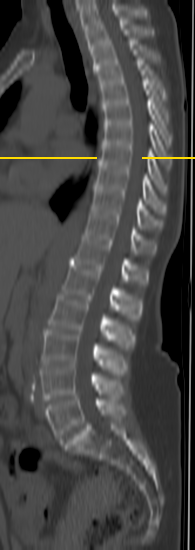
The yellow line on this side view shows where the following axial slice lies.
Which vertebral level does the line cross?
Level: T8.
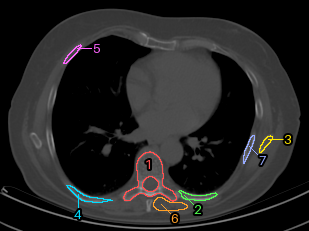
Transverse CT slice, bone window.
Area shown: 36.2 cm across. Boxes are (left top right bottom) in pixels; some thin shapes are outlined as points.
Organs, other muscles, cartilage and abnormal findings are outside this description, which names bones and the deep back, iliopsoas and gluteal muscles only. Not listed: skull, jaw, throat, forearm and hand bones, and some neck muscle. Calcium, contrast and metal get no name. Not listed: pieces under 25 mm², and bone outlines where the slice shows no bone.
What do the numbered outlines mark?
1: T8 vertebra
2: left 8th rib
3: left scapula
4: right 8th rib
5: right 5th rib
6: left deep back muscles
7: left 7th rib
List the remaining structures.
Part of T7: (147 199 151 210)
Left 4th rib: (213 45 226 53)
Left 5th rib: (246 71 257 86)
Left 6th rib: (255 101 262 118)
Right 6th rib: (48 88 55 109)
Right 7th rib: (47 130 54 158)
Sternum: (144 36 175 49)
Right scapula: (31 133 40 147)
Right deep back muscles: (113 196 145 212)